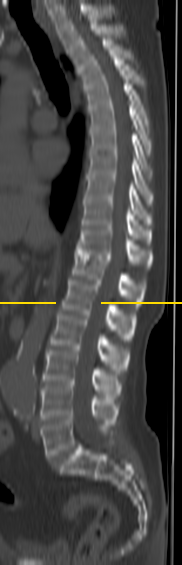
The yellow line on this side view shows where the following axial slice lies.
Level: L1.
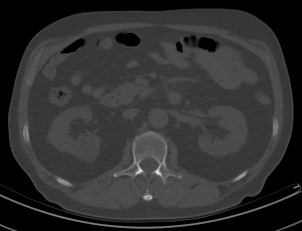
CT, axial slice, bone window.
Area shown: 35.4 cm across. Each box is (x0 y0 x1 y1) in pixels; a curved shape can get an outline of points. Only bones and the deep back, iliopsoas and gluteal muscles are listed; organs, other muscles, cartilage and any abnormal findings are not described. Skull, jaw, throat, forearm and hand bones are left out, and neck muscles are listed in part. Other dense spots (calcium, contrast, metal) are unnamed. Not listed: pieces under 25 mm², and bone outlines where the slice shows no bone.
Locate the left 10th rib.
At (273 119 277 136).
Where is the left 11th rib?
At (233 172 246 181).
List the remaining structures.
Left psoas: (171 151 174 161)
Part of T12: (143 192 151 200)
Right 11th rib: (56 177 71 186)
Right psoas: (123 147 128 162)
Right 10th rib: (23 126 28 142)
Left deep back muscles: (155 179 215 205)
L1 vertebra: outline 148,132 162,137 166,144 164,164 180,177 169,175 164,183 153,172 159,164 152,157 145,157 138,163 143,172 133,178 128,174 114,176 131,166 134,161 133,141
Right deep back muscles: (81 179 141 206)